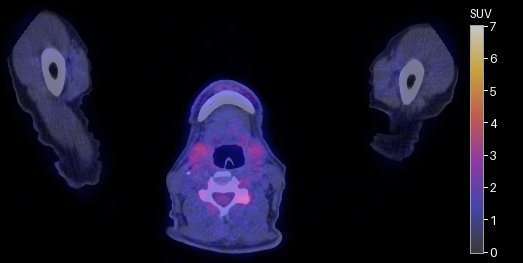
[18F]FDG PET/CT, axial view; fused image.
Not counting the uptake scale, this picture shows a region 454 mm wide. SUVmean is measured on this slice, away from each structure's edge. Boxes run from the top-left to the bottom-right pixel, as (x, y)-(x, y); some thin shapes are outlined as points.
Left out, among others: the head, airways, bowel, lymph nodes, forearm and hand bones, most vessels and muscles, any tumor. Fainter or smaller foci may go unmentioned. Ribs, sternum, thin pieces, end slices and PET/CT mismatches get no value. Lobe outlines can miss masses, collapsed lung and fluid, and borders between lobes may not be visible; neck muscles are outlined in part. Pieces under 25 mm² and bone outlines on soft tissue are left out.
Level of the middle cervical spine.
Left humerus (399, 59)-(423, 104): mean SUV 0.4. The right humerus is at (42, 47)-(64, 95), mean SUV 0.5. Cervical vertebrae (parts of two levels) at (214, 171)-(230, 177) and outline (211, 178) (217, 185) (225, 185) (232, 178) (236, 179) (236, 187) (247, 190) (248, 200) (245, 203) (235, 201) (222, 214) (219, 207) (211, 201) (203, 200) (198, 194) (198, 191) (208, 189).
Focal uptake at the level of the middle of the neck, right of the midline, in front of the spine, at (192, 144)-(207, 160): SUV up to 3.4 here. Focal uptake at the level of the middle of the neck, left of the midline, in front of the spine, at (252, 147)-(260, 156): SUV up to 3.0 here.